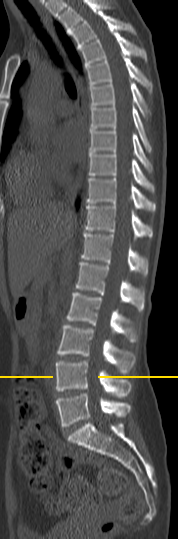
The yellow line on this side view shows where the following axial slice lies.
The line runs through the body of L4.
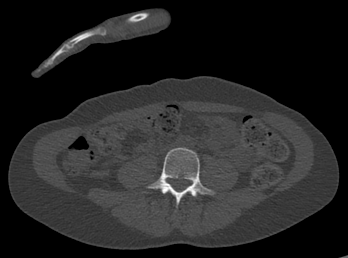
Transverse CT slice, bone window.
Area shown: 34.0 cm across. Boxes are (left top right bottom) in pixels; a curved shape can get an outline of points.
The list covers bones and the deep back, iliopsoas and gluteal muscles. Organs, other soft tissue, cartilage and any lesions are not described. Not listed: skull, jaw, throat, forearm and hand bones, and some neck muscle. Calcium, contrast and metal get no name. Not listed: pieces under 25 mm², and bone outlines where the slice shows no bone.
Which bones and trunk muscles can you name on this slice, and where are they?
| Structure | Location |
|---|---|
| L4 vertebra | (146 147 214 203) |
| left deep back muscles | (183 197 236 234) |
| right deep back muscles | (114 194 173 234) |
| left psoas | (203 157 236 188) |
| right psoas | (119 154 158 185) |